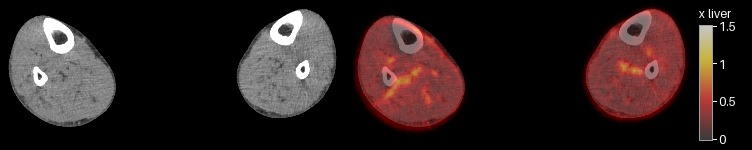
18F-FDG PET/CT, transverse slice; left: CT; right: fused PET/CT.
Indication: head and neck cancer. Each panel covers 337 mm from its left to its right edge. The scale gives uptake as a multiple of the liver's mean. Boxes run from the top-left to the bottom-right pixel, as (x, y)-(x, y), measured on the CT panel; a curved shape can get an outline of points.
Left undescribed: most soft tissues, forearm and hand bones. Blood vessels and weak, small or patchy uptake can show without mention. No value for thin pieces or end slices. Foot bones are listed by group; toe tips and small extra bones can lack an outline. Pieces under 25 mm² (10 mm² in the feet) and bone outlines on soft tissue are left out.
Lower legs.
| Structure | Location | Uptake |
|---|---|---|
| left fibula | (295, 60)-(309, 79) | - |
| right fibula | (33, 67)-(46, 86) | - |
| left tibia | (270, 11)-(302, 45) | mean uptake 0.1 times the liver's |
| right tibia | (43, 18)-(74, 54) | mean uptake 0.1 times the liver's |